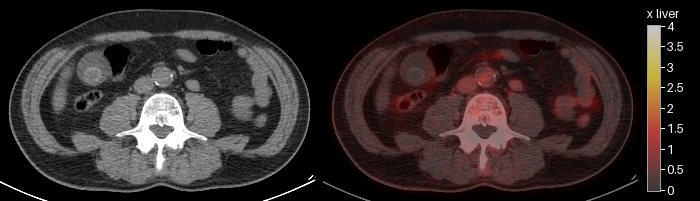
PET/CT with FDG, transverse slice; left: CT; right: fused PET/CT.
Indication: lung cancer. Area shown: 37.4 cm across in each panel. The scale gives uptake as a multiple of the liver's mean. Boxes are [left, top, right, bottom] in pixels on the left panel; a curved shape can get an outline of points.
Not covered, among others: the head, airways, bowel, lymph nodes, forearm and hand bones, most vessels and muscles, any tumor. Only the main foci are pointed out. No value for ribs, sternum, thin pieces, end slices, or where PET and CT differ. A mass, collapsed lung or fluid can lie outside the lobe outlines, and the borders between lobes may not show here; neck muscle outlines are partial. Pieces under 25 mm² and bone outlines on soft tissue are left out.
Abdominal level.
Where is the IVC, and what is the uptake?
At [134, 77, 153, 92]; about 0.8 x liver.
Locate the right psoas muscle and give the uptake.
At [101, 95, 138, 133]; about 0.3 x liver.
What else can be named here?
Aorta: [152, 67, 172, 86]; about 0.8 x liver
Gallbladder: [81, 52, 106, 67]; about 0.2 x liver
Left paraspinal muscles: [166, 143, 219, 181]; about 0.3 x liver
Right paraspinal muscles: [98, 143, 153, 182]; about 0.3 x liver
Vertebrae (parts of two levels): outline 156,94 172,97 180,108 184,127 205,138 190,136 181,145 175,140 166,142 161,148 162,159 159,162 158,144 150,138 144,141 141,149 133,134 117,135 138,125 145,103 and [144, 139, 152, 151] and [168, 141, 175, 147]; about 0.8 x liver
Left psoas muscle: [186, 94, 218, 134]; about 0.3 x liver
Liver: [52, 68, 71, 110]